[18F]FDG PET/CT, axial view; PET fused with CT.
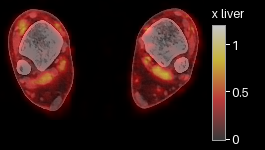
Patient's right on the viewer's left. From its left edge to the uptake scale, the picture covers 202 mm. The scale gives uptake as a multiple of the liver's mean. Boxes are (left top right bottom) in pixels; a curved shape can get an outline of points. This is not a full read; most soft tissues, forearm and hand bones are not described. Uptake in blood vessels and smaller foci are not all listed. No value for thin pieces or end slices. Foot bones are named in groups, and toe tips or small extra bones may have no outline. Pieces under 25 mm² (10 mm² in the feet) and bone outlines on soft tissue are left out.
The slice passes through the lower legs.
[{"structure": "left fibula", "location": "(175 56 188 72)"}, {"structure": "right fibula", "location": "(17 59 30 74)"}, {"structure": "left tibia", "location": "(143 18 188 66)", "uptake": "about 0.1 x liver"}, {"structure": "right tibia", "location": "(18 21 62 70)", "uptake": "about 0.1 x liver"}]